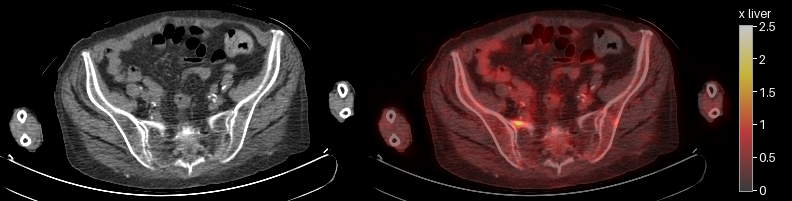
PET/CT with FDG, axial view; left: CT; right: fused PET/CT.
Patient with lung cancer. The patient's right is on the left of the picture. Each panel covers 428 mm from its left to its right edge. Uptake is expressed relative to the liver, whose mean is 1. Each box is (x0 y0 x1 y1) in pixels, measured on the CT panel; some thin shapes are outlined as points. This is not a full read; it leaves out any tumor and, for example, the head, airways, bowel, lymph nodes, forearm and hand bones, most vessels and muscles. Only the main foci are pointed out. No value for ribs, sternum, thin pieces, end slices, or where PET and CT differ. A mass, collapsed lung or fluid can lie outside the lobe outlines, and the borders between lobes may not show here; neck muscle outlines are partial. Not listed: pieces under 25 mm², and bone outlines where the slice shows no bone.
Pelvic level.
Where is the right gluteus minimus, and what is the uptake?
Outline 79,63 82,66 84,90 106,118 87,108 75,92 72,77; mean uptake 0.3 times the liver's.
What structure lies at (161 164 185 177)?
Right deep back muscles, mean uptake 0.4 times the liver's.
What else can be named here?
Left gluteus minimus: outline 283,44 288,49 288,66 284,79 264,101 261,101 276,79
Right iliac vein: (141 92 150 100)
Left iliopsoas: outline 267,55 266,71 260,85 249,95 235,100 231,91 222,84 222,78 230,74 233,78 232,86 237,86 261,69; mean uptake 0.3 times the liver's
Left deep back muscles: (195 162 217 174)
Right gluteus maximus: outline 82,136 118,151 153,175 130,175 104,165 85,150 81,142; mean uptake 0.4 times the liver's
Left gluteus maximus: outline 281,119 286,121 283,136 268,151 237,163 246,146; mean uptake 0.3 times the liver's
Sacrum: (140 111 231 174); mean uptake 0.5 times the liver's
Left gluteus medius: outline 293,53 299,59 300,71 289,101 263,128 250,133 250,123 255,114 285,83; mean uptake 0.3 times the liver's
Right gluteus medius: outline 66,77 76,102 86,112 113,127 121,138 121,144 92,134 74,122 62,99 62,81; mean uptake 0.3 times the liver's
Left ilium: outline 274,30 283,33 279,45 277,75 256,102 240,148 232,158 223,162 230,142 228,126 232,117 231,111 252,94 267,76; mean uptake 0.5 times the liver's
Right iliac artery: (139 87 143 91)
Left iliac vein: (213 96 223 105)
Right ilium: outline 83,52 88,53 102,95 112,105 139,122 144,133 149,167 144,166 130,152 111,117 90,99 86,88; mean uptake 0.6 times the liver's
Right iliopsoas: (97 77 138 111); mean uptake 0.4 times the liver's
Left iliac artery: (221 87 225 94)